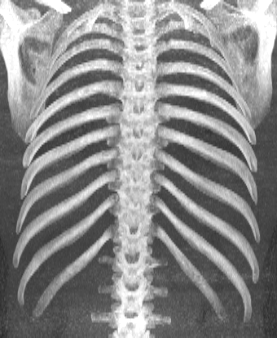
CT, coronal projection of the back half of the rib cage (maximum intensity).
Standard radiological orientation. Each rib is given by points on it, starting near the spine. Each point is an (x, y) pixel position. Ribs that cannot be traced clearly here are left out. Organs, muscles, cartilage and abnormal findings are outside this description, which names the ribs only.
Right rib 1: (107, 3)
Right rib 2: (108, 15) (67, 31)
Right rib 3: (109, 30) (88, 32) (69, 41)
Right rib 4: (110, 45) (89, 44) (69, 54)
Right rib 5: (110, 66) (90, 66) (69, 74)
Right rib 6: (109, 87) (89, 90) (67, 99)
Right rib 7: (109, 111) (88, 115) (67, 124)
Right rib 8: (108, 131) (87, 139) (66, 151)
Right rib 9: (107, 155) (86, 165) (64, 178)
Right rib 10: (106, 178) (84, 195) (63, 208)
Right rib 11: (104, 206) (83, 226) (62, 240)
Right rib 12: (104, 237) (83, 261) (61, 278)
Left rib 1: (165, 1) (187, 17)
Left rib 2: (166, 14) (187, 7) (211, 42)
Left rib 3: (167, 27) (207, 33)
Left rib 4: (168, 45) (189, 46) (210, 53)
Left rib 5: (169, 68) (190, 68) (210, 75)
Left rib 6: (168, 88) (189, 91) (209, 98)
Left rib 7: (167, 110) (188, 114) (209, 122)
Left rib 8: (167, 134) (187, 141) (207, 151)
Left rib 9: (165, 158) (185, 173) (205, 185)
Left rib 10: (164, 182) (184, 200) (204, 216)
Left rib 11: (163, 207) (183, 230) (204, 246)
Left rib 12: (162, 234) (183, 262) (203, 286)